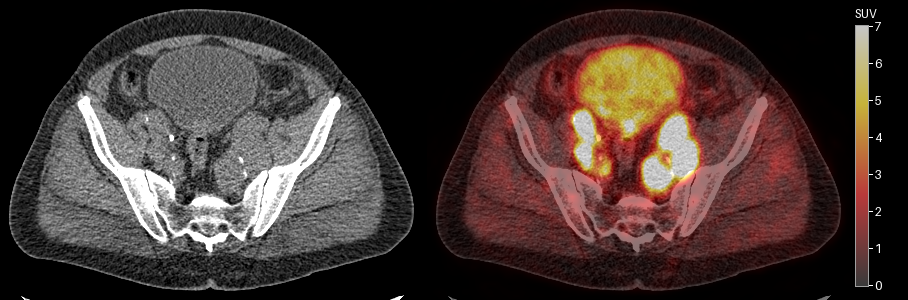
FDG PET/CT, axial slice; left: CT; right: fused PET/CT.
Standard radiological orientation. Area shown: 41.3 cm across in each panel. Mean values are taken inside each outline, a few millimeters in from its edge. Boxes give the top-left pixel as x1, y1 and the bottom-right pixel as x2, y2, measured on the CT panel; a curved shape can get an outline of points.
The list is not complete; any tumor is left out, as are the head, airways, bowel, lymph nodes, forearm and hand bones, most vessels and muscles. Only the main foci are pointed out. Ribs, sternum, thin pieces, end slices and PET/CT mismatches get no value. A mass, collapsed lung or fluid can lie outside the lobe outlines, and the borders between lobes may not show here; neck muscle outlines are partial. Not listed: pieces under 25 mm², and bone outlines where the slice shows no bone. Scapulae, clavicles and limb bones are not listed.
Pelvis.
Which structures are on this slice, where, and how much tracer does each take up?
On this slice:
Left iliac artery: x1=244 y1=115 x2=269 y2=130
Right iliac artery: x1=136 y1=112 x2=150 y2=122
Left iliac vein: x1=245 y1=131 x2=266 y2=161
Right iliac vein: x1=147 y1=117 x2=166 y2=159; no mean, as the focus overlaps it
Left paraspinal muscles: x1=222 y1=240 x2=239 y2=250
Right paraspinal muscles: x1=173 y1=237 x2=201 y2=251; mean SUV 0.6
Left gluteus maximus: x1=259 y1=192 x2=380 y2=255; mean SUV 1.0
Right gluteus maximus: x1=40 y1=191 x2=152 y2=255; mean SUV 0.9
Left gluteus medius: x1=290 y1=122 x2=375 y2=211; mean SUV 1.2
Right gluteus medius: x1=45 y1=122 x2=129 y2=213; mean SUV 1.1
Left gluteus minimus: outline 341,108 352,117 352,124 326,161 308,170 321,153 334,114; mean SUV 1.2
Right gluteus minimus: outline 74,112 81,115 90,144 112,178 97,170 83,153 79,134 71,121; mean SUV 1.0
Left iliopsoas muscle: x1=264 y1=97 x2=327 y2=164; mean SUV 0.9
Right iliopsoas muscle: x1=96 y1=108 x2=146 y2=165; mean SUV 1.0
Left pelvic bone: outline 334,96 339,98 340,106 334,113 322,150 316,160 296,177 270,227 262,235 254,235 269,171 290,164 303,152; mean SUV 1.0
Right pelvic bone: outline 85,96 101,125 108,149 126,167 144,171 148,192 153,197 154,216 165,234 164,241 154,238 142,226 119,177 97,155 79,107 80,99; mean SUV 1.1
Sacrum: x1=146 y1=173 x2=265 y2=252; mean SUV 1.1
An area of increased uptake lies at the edge of the right iliac vein, covering x1=144 y1=108 x2=172 y2=170; peak above the display maximum of SUV 7.
Further areas of uptake in the abdomen or pelvis: x1=155 y1=48 x2=252 y2=138, x1=215 y1=112 x2=272 y2=192 and x1=171 y1=160 x2=182 y2=174; highest among them: peak above the display maximum of SUV 7.